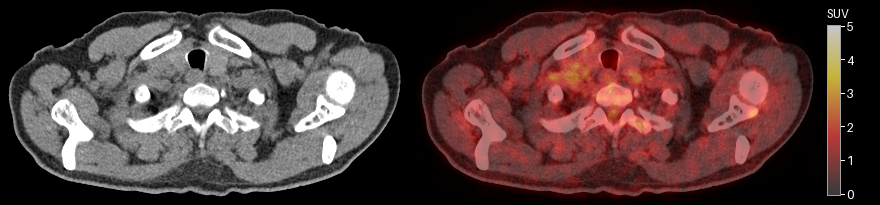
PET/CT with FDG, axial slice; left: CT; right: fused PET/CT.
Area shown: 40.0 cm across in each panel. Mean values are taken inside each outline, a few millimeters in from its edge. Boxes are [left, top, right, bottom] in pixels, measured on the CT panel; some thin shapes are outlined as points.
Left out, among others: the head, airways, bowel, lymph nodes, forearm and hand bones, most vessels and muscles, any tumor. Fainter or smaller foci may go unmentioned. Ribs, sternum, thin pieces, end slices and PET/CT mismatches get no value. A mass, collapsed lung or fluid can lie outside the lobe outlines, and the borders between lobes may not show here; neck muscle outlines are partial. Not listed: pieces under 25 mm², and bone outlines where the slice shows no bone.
The slice passes through the thoracic inlet.
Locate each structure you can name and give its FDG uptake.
[{"structure": "left lobe of the thyroid", "location": "[201, 46, 226, 75]", "uptake": "mean SUV 1.5"}, {"structure": "right lobe of the thyroid", "location": "[171, 44, 194, 71]", "uptake": "mean SUV 1.6"}, {"structure": "left paraspinal muscles", "location": "[206, 128, 233, 156]", "uptake": "mean SUV 1.1"}, {"structure": "right paraspinal muscles", "location": "[165, 128, 193, 156]", "uptake": "mean SUV 1.1"}, {"structure": "left clavicle", "location": "[209, 27, 251, 57]", "uptake": "mean SUV 1.0"}, {"structure": "right clavicle", "location": "[140, 31, 180, 59]", "uptake": "mean SUV 1.0"}, {"structure": "left humerus", "location": "[323, 71, 355, 105]", "uptake": "mean SUV 1.2"}, {"structure": "left scapula", "location": "outline 322,93 345,106 340,116 323,126 322,131 336,145 329,162 322,159 323,132 297,130 295,127 316,108", "uptake": "mean SUV 1.0"}, {"structure": "right scapula", "location": "[52, 100, 92, 169]", "uptake": "mean SUV 1.0"}, {"structure": "vertebrae (parts of two levels)", "location": "[183, 83, 218, 105] and [168, 109, 193, 131] and [208, 109, 236, 133] and [191, 122, 199, 131]", "uptake": "mean SUV 2.1"}, {"structure": "right ribs", "location": "[136, 86, 148, 102] and outline 179,102 177,112 162,127 143,131 129,124 131,120 141,122 155,117"}, {"structure": "left ribs", "location": "[248, 91, 262, 104] and [225, 108, 258, 130]"}]